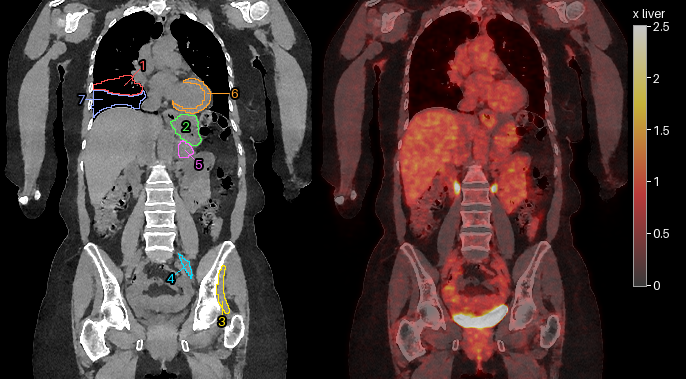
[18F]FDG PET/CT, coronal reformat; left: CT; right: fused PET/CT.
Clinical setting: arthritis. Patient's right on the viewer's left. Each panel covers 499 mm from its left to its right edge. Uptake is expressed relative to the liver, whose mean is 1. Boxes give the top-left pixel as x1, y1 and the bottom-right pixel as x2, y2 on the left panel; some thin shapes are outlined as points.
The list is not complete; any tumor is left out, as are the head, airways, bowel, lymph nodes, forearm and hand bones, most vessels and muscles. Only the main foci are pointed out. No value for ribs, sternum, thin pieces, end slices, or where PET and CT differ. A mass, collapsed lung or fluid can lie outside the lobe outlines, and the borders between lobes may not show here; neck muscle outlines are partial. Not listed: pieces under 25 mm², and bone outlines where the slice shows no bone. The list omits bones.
The plane lies in the middle of the trunk.
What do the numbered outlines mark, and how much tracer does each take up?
1: middle lobe of the right lung, about 0.2 x liver
2: stomach with its contents, about 0.7 x liver
3: left gluteus minimus, about 0.2 x liver
4: left iliac vein
5: pancreas, about 0.8 x liver
6: heart muscle, about 0.6 x liver
7: lower lobe of the right lung, about 0.2 x liver
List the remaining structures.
Liver: x1=84 y1=105 x2=145 y2=205 and x1=149 y1=116 x2=162 y2=138; mean uptake on this slice 1.0 times the whole liver's mean
Upper lobe of the left lung: x1=170 y1=15 x2=228 y2=115; about 0.2 x liver
Upper lobe of the right lung: x1=93 y1=11 x2=153 y2=83; about 0.2 x liver
Left atrium: x1=151 y1=74 x2=180 y2=99
Right atrium: x1=149 y1=91 x2=158 y2=100
Left ventricle: x1=173 y1=83 x2=203 y2=107; about 0.9 x liver
Aorta: x1=157 y1=131 x2=171 y2=160 and x1=154 y1=38 x2=176 y2=57; about 0.9 x liver
Right iliac vein: outline 139,251 140,258 127,277 127,268 134,260 136,254
IVC: x1=136 y1=98 x2=160 y2=164; about 0.8 x liver
Pulmonary artery: x1=162 y1=53 x2=180 y2=67; about 0.9 x liver
Left gluteus medius: x1=225 y1=250 x2=245 y2=312; about 0.2 x liver
Right gluteus medius: x1=72 y1=251 x2=93 y2=324; about 0.3 x liver
Right gluteus minimus: x1=86 y1=264 x2=102 y2=319; about 0.2 x liver
Left psoas muscle: x1=174 y1=193 x2=196 y2=257; about 0.2 x liver
Left iliopsoas muscle: x1=197 y1=245 x2=219 y2=277; about 0.2 x liver
Right psoas muscle: x1=121 y1=190 x2=143 y2=264; about 0.2 x liver
Right iliopsoas muscle: outline 100,249 104,250 109,258 121,269 121,277 119,279 110,272 100,253; about 0.2 x liver
Further areas of uptake in the abdomen or pelvis: x1=137 y1=305 x2=190 y2=327, x1=138 y1=183 x2=143 y2=192 and x1=175 y1=185 x2=179 y2=192; highest among them: peak above the display maximum of 2.5 x liver.